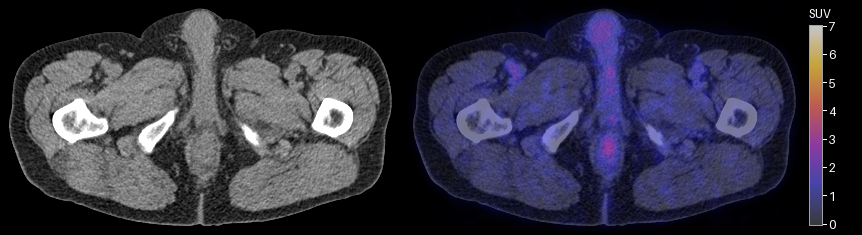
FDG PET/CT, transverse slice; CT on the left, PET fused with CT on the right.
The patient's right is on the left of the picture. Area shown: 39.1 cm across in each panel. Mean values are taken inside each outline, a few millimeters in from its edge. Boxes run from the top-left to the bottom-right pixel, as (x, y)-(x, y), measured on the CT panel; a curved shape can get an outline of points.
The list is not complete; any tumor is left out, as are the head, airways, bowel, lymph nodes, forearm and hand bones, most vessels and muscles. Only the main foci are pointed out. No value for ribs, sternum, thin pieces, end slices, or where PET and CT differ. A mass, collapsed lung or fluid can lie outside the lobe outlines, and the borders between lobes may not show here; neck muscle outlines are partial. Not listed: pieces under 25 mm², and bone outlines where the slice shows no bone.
Pelvic level.
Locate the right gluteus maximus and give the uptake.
At (58, 148)-(173, 207); mean SUV 0.7.
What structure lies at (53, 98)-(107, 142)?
Right femur, mean SUV 0.7.
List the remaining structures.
Left femur: (313, 97)-(352, 136); mean SUV 0.7
Left gluteus maximus: (232, 145)-(354, 207); mean SUV 0.6
Right ischiopubic ramus and ischium: (138, 109)-(176, 151); mean SUV 0.8
Left ischium: (241, 124)-(257, 145)